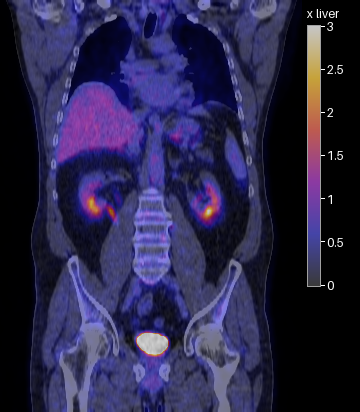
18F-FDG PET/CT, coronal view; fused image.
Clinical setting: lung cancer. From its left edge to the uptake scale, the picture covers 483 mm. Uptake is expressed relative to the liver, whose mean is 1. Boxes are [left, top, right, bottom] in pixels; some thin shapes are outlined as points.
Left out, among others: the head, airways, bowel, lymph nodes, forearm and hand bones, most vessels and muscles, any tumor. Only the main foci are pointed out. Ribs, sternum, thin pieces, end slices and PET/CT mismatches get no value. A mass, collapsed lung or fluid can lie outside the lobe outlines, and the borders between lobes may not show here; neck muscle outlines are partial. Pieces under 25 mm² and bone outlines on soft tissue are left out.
The plane lies in the middle of the trunk.
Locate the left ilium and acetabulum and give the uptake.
Outline 232,259 240,265 240,274 237,280 234,281 229,293 229,299 221,318 221,333 205,333 196,342 193,339 192,352 186,355 184,352 184,334 189,321 192,320 197,312 201,312 202,309 209,306 222,292 227,283 229,265; mean uptake 0.3 times the liver's.
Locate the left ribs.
At [187, 16, 196, 21] and [208, 28, 217, 33] and [223, 44, 228, 52] and [228, 59, 233, 68] and [231, 75, 237, 83] and [235, 91, 240, 102] and [238, 109, 243, 121] and [243, 131, 247, 143] and [247, 156, 251, 164] and [249, 184, 253, 196].
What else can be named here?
Left iliac vein: [176, 293, 187, 317] and [162, 275, 172, 283]
Urinary bladder: [133, 331, 166, 349]; peak above 3 times the liver's mean, the top of the scale
Right middle lobe: [74, 66, 126, 86]; mean uptake 0.3 times the liver's
Pulmonary artery: [128, 59, 157, 71] and [162, 56, 180, 65]; mean uptake 0.5 times the liver's
Left atrium: [135, 75, 176, 105]; mean uptake 0.6 times the liver's
Right scapula: [75, 0, 82, 11] and [54, 19, 58, 21]
Right adrenal gland: [124, 150, 130, 155]
Left iliopsoas: [167, 200, 227, 311]; mean uptake 0.3 times the liver's
Right gluteus minimus: [61, 284, 79, 345]; mean uptake 0.3 times the liver's
Right kidney: [78, 172, 105, 214]; mean uptake 1.3 times the liver's
Left scapula: [231, 0, 235, 5]
Right thyroid lobe: [140, 9, 146, 15]
Left pubic bone: [159, 362, 169, 380]
Left gluteus medius: [237, 275, 256, 345]; mean uptake 0.3 times the liver's
Aorta: [146, 134, 163, 183] and [148, 37, 173, 52]; mean uptake 0.6 times the liver's
Right ilium and acetabulum: outline 72,256 77,256 79,280 82,286 100,306 103,306 114,325 119,346 116,355 113,352 111,339 105,339 104,336 99,336 98,333 84,333 81,330 82,315 75,284 73,283 72,275 69,274 67,264; mean uptake 0.5 times the liver's
Left adrenal gland: [167, 153, 180, 168]
Left upper lobe: [172, 16, 231, 90]; mean uptake 0.2 times the liver's
Left clavicle: [198, 0, 209, 8]
Portal and splenic vein: [192, 144, 201, 149]
Left iliac artery: [172, 278, 179, 289]
Right gluteus medius: [42, 268, 68, 358]; mean uptake 0.3 times the liver's
Stomach: [164, 115, 197, 136]; mean uptake 0.6 times the liver's
Left femur: [195, 331, 238, 411]; mean uptake 0.1 times the liver's
Right humerus: [34, 0, 63, 21]; mean uptake 0.3 times the liver's
Left lower lobe: [194, 84, 236, 108]; mean uptake 0.3 times the liver's
Right upper lobe: [78, 19, 130, 68]; mean uptake 0.2 times the liver's
Inferior vena cava: [127, 106, 149, 155]; mean uptake 0.8 times the liver's
Myocardium: [178, 84, 188, 105]
Left kidney: [187, 172, 220, 214]; mean uptake 1.1 times the liver's
Spleen: [224, 131, 245, 177] and [190, 106, 207, 114]; mean uptake 0.6 times the liver's
Pancreas: [196, 150, 213, 161]
Right pubic bone: [133, 362, 144, 380]
Right lower lobe: [105, 81, 127, 102] and outline 78,75 82,75 83,78 103,78 103,80 83,80 82,83 78,83 77,86 73,87 72,93 70,93 69,96 73,78 77,78
Right femur: [60, 331, 109, 411]; mean uptake 0.2 times the liver's
Right ribs: [105, 12, 115, 21] and [86, 28, 93, 33] and [74, 47, 78, 55] and [70, 62, 74, 71] and [66, 78, 70, 86] and [62, 94, 67, 102] and [57, 112, 62, 124] and [53, 134, 57, 146] and [51, 159, 55, 168] and [53, 190, 56, 199]
Right iliopsoas: [80, 197, 134, 311]; mean uptake 0.3 times the liver's
Right iliac vein: [122, 275, 138, 311]
Liver: [56, 81, 131, 161] and [140, 128, 143, 136]; here 1.0 times the whole liver's mean
Left humerus: [250, 0, 275, 18]; mean uptake 0.2 times the liver's
Left gluteus minimus: [225, 290, 239, 345]; mean uptake 0.3 times the liver's
Right clavicle: [98, 0, 109, 8]
Vertebrae (parts of five levels): [146, 187, 155, 193] and [136, 197, 168, 214] and [133, 222, 169, 239] and [134, 243, 169, 261] and [135, 268, 166, 283]; mean uptake 0.4 times the liver's
Increased uptake in or close to the left kidney lies at [205, 206, 212, 217]; peak above 3 times the liver's mean, the top of the scale. Increased uptake in or close to the right kidney lies at [89, 200, 96, 211]; peak uptake 2.5 times the liver's mean.
There is also increased uptake at [110, 209, 112, 214] (peak uptake 2.3 times the liver's mean).